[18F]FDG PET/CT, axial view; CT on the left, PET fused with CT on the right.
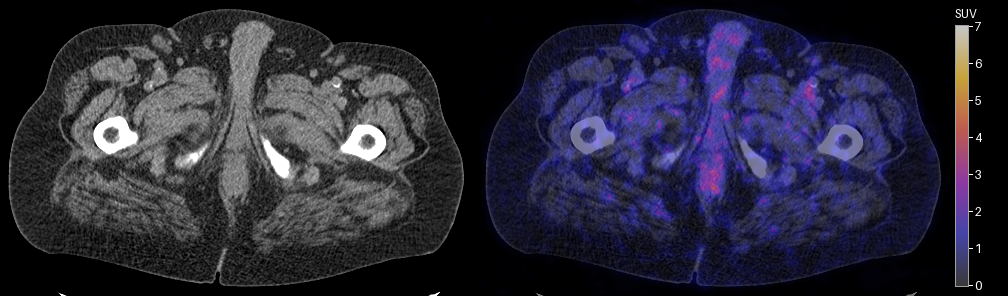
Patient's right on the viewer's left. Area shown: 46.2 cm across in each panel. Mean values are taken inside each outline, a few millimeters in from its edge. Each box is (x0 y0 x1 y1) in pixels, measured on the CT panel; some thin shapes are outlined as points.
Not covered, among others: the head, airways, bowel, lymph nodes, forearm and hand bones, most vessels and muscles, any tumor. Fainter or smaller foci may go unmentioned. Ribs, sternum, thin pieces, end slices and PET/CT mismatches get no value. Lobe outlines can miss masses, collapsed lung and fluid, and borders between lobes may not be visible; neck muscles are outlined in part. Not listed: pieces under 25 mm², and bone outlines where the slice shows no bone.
The slice passes through the pelvis.
[{"structure": "left gluteus maximus", "location": "(259 185 400 247)", "uptake": "SUVmean 0.6"}, {"structure": "right gluteus maximus", "location": "(60 173 195 237)", "uptake": "SUVmean 0.6"}, {"structure": "left inferior pubic (ischiopubic) ramus and ischium", "location": "(262 138 290 177)"}, {"structure": "right ischium", "location": "(187 148 204 163)"}, {"structure": "left femur", "location": "(338 124 385 160)", "uptake": "SUVmean 0.8"}, {"structure": "right femur", "location": "(94 116 138 153)", "uptake": "SUVmean 0.9"}]